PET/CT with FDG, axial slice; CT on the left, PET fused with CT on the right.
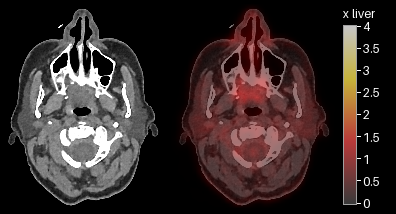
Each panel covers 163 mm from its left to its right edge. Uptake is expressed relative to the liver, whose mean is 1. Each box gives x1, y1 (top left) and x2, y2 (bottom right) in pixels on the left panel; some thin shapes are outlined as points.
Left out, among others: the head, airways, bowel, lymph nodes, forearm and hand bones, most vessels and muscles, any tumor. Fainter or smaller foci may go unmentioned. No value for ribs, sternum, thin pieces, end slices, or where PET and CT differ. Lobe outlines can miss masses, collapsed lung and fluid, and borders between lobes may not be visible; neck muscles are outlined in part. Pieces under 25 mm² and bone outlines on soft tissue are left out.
Level of the upper cervical spine.
[{"structure": "cervical vertebrae (parts of two levels)", "location": "x1=67 y1=125 x2=96 y2=141 and x1=96 y1=127 x2=106 y2=144 and x1=59 y1=130 x2=67 y2=144 and x1=84 y1=145 x2=107 y2=166 and x1=65 y1=156 x2=80 y2=166"}]